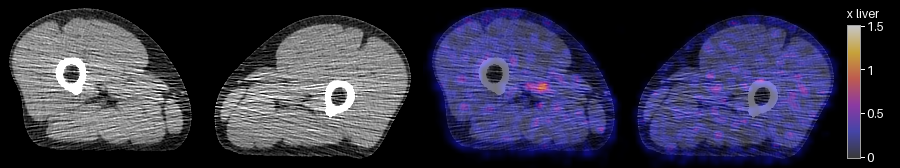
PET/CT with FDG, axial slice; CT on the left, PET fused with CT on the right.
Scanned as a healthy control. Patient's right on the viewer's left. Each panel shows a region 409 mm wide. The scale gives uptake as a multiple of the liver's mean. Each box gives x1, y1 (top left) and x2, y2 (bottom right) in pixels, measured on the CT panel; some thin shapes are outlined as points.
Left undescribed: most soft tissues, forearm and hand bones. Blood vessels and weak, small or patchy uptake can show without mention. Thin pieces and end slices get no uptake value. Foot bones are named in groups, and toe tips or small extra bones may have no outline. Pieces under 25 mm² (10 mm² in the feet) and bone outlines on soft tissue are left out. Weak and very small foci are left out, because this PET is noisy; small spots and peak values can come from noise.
The slice passes through the thighs.
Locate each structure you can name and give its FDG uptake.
Left femur x1=324 y1=79 x2=354 y2=116: mean uptake 0.1 times the liver's. Right femur x1=55 y1=57 x2=86 y2=94: mean uptake 0.1 times the liver's.